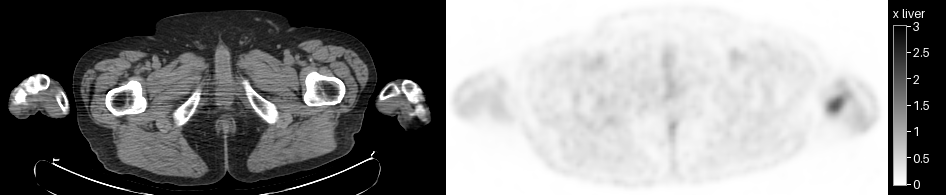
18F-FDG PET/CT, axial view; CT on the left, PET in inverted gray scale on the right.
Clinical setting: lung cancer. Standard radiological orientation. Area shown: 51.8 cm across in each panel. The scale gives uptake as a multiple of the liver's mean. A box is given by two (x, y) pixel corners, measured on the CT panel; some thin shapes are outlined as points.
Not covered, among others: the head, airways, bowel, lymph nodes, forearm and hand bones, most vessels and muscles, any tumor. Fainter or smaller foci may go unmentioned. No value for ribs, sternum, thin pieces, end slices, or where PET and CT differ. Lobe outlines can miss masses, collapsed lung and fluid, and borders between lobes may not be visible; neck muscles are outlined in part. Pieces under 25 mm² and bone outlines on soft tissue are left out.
Pelvic level.
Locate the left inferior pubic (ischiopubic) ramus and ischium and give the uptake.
Outline (243, 81) (275, 107) (277, 118) (274, 122) (268, 122) (254, 109); mean uptake 0.2 times the liver's.
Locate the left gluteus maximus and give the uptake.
At (250, 113)-(335, 171); mean uptake 0.3 times the liver's.
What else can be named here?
Right gluteus maximus: (114, 125)-(203, 175); mean uptake 0.3 times the liver's
Left femur: (305, 72)-(345, 105); mean uptake 0.3 times the liver's
Right inferior pubic (ischiopubic) ramus and ischium: (174, 91)-(199, 125); mean uptake 0.3 times the liver's
Left iliopsoas: (301, 67)-(312, 77)
Right femur: (105, 80)-(146, 115); mean uptake 0.3 times the liver's